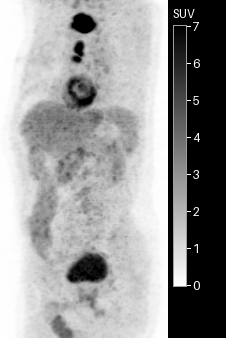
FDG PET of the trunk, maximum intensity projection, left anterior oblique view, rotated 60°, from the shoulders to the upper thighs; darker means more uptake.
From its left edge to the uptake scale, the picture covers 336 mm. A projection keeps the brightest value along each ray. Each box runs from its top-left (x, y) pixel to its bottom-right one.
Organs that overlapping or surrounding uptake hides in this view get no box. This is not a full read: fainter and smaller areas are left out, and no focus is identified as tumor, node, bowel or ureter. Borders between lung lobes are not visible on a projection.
From top to bottom:
Heart: (45, 70) to (98, 116); peak above SUV 7, the top of the scale
Liver: (18, 99) to (97, 165); projected value about SUV 3.2
Spleen: (98, 103) to (142, 164); projected value about SUV 2.4
Left kidney: (98, 134) to (128, 198); peak SUV 4.1 in this picture
Right kidney: (48, 135) to (91, 198); peak SUV 5.0 in this picture
Urinary bladder: (63, 251) to (109, 284); peak above SUV 7, the top of the scale
Increased uptake in the chest, right of the midline covers (69, 11) to (98, 34) (peak above SUV 7, the top of the scale). A focus of increased uptake lies in the chest, at (69, 40) to (85, 63); peak above SUV 7, the top of the scale. A focus of increased uptake lies in the region below the hip bones, left of the midline, at (59, 328) to (72, 337); peak SUV 4.5 in this picture.
Further increased uptake at (52, 314) to (64, 328) (peak SUV 4.5 in this picture) lies outside the named organs, though on this projection it may overlap them.